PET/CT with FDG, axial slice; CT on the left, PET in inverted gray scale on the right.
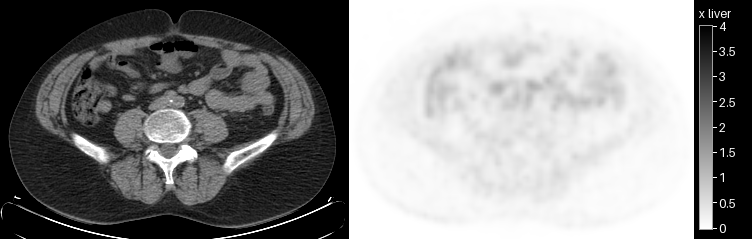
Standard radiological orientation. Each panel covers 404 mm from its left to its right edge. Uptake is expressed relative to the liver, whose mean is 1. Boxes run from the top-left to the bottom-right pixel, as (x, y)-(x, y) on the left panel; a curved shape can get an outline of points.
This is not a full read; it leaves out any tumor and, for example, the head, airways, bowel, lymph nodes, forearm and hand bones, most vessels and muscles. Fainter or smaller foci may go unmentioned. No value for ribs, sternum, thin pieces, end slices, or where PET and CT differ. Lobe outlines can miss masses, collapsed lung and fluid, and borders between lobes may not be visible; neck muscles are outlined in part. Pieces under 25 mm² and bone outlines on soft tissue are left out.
Lower abdomen, at the iliac crests.
| Structure | Location | Uptake |
|---|---|---|
| left common iliac artery | (175, 96)-(184, 106) | - |
| right common iliac artery | (164, 91)-(176, 102) | - |
| left deep back muscles | (176, 161)-(223, 202) | mean uptake 0.4 times the liver's |
| right deep back muscles | (112, 159)-(162, 200) | mean uptake 0.3 times the liver's |
| left psoas | (194, 110)-(225, 141) | mean uptake 0.3 times the liver's |
| right psoas | (115, 110)-(142, 145) | mean uptake 0.4 times the liver's |
| left ilium | outline (271, 134) (275, 138) (266, 148) (230, 171) (226, 169) (224, 165) (232, 153) | mean uptake 0.4 times the liver's |
| right ilium | (74, 135)-(105, 161) | - |
| vertebrae (parts of two levels) | (145, 110)-(190, 142) and (183, 146)-(196, 157) and outline (182, 150) (192, 158) (177, 163) (171, 171) (172, 182) (167, 183) (164, 170) (151, 160) (149, 155) (155, 151) (168, 160) | mean uptake 0.4 times the liver's |